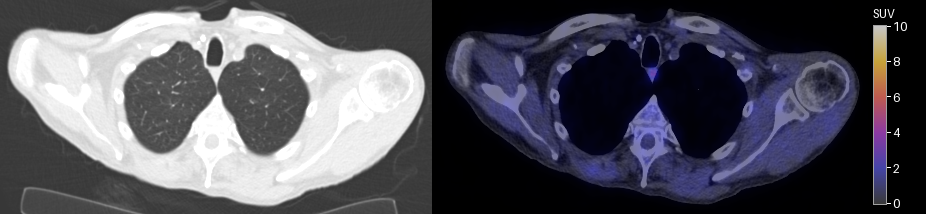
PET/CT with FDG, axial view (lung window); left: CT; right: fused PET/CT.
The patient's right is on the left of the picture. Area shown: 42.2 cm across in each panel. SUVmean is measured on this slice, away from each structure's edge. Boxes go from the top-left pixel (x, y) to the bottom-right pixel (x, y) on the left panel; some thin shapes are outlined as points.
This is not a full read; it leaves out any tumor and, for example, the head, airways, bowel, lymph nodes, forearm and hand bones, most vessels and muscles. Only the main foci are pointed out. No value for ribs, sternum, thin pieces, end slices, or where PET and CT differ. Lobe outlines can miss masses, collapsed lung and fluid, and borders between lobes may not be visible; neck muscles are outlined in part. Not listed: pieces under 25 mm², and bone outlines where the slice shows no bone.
Chest.
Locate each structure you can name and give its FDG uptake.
Left lower lobe: (237, 129) to (289, 154). The left upper lobe is at (217, 44) to (309, 139), SUVmean 0.3. Right upper lobe, (123, 41) to (216, 152), SUVmean 0.3. Left deep back muscles, (216, 155) to (244, 180), SUVmean 0.9. Right deep back muscles (176, 153) to (204, 177): SUVmean 0.6. Left clavicle (240, 17) to (284, 34): SUVmean 0.5. Right clavicle, outline (155, 14) (179, 20) (148, 27) (104, 46) (124, 25), SUVmean 0.5. Left humerus, (359, 60) to (412, 111), SUVmean 0.4. Left scapula, outline (352, 88) (357, 89) (372, 115) (346, 125) (326, 150) (304, 169) (283, 179) (278, 178) (281, 172) (298, 168) (330, 140) (338, 124) (339, 100), SUVmean 0.8. The right scapula is at outline (42, 83) (61, 86) (73, 96) (77, 96) (81, 86) (86, 84) (91, 94) (83, 111) (110, 144) (97, 136) (76, 111) (49, 94) (40, 85) and (18, 39) to (47, 84) and (61, 53) to (87, 74) and (114, 148) to (120, 157), SUVmean 0.8. Vertebrae (parts of two levels) (197, 98) to (230, 125) and outline (202, 126) (226, 129) (227, 143) (235, 147) (235, 151) (222, 154) (215, 161) (207, 186) (207, 166) (194, 149): SUVmean 1.7. The right ribs are at (151, 44) to (169, 55) and (122, 64) to (135, 74) and (114, 89) to (122, 103) and (119, 123) to (132, 139) and (189, 123) to (197, 135). Left ribs at (271, 46) to (287, 57) and (300, 70) to (315, 82) and (307, 101) to (315, 115) and (229, 124) to (244, 150) and (276, 143) to (298, 159).
There is a focus of increased uptake in the chest, near the midline, next to the left upper lobe and the right upper lobe (peak SUV 2.9 in this picture), at (215, 71) to (219, 75).